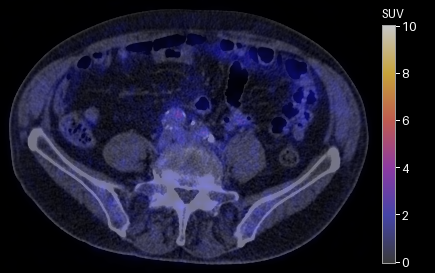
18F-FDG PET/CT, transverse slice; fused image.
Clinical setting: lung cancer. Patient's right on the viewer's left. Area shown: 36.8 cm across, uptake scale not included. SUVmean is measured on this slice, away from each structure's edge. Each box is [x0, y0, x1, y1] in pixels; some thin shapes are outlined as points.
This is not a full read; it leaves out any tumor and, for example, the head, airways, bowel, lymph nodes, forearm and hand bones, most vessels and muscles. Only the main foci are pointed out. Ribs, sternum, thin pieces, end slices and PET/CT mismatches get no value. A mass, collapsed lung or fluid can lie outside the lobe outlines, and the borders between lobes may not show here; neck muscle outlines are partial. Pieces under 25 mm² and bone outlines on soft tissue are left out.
Level of the iliac crests.
| Structure | Location | Uptake |
|---|---|---|
| left common iliac artery | [190, 121, 217, 144] | mean SUV 1.7 |
| right common iliac artery | [162, 108, 185, 129] | mean SUV 1.9 |
| left common iliac vein | [173, 128, 198, 143] | - |
| right common iliac vein | [156, 131, 172, 147] | - |
| left paraspinal muscles | [190, 219, 231, 255] | mean SUV 0.6 |
| right paraspinal muscles | [133, 208, 175, 250] | mean SUV 0.7 |
| left gluteus medius | outline 323,177 328,177 328,184 309,206 269,229 261,229 262,222 276,208 | mean SUV 0.6 |
| right gluteus medius | outline 39,157 88,191 100,207 101,218 96,218 47,175 39,166 | mean SUV 0.6 |
| left psoas muscle | [224, 134, 263, 178] | mean SUV 0.8 |
| right psoas muscle | [104, 133, 149, 169] | mean SUV 0.7 |
| right iliacus muscle | [75, 162, 100, 175] | - |
| left iliac bone | outline 332,146 339,152 338,169 276,206 262,219 252,240 237,246 234,233 254,202 298,181 | mean SUV 0.9 |
| right iliac bone | outline 33,127 40,127 57,151 74,167 91,178 115,186 113,192 129,219 124,237 108,228 104,210 86,188 28,146 28,135 | mean SUV 0.9 |
| vertebra | outline 167,170 185,175 210,175 216,186 226,192 235,192 238,198 191,212 184,227 184,241 177,244 179,218 173,207 166,203 156,205 156,197 134,189 137,184 152,181 153,172 161,178 | mean SUV 1.1 |